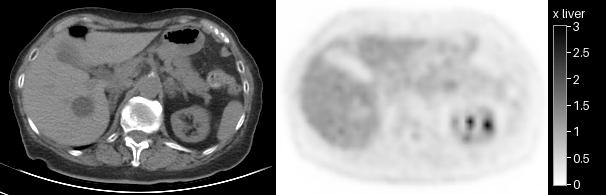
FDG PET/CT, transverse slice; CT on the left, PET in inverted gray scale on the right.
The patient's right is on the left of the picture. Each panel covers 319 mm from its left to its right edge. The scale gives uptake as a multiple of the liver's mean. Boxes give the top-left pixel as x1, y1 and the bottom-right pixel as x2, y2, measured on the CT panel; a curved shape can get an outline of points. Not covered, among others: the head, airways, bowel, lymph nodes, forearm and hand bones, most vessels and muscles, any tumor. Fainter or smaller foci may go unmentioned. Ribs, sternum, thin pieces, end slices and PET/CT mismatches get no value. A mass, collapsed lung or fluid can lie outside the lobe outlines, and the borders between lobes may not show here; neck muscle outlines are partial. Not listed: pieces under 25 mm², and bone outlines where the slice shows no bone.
Abdominal level.
The right adrenal gland is at x1=108 y1=92 x2=120 y2=110. Gallbladder at x1=57 y1=44 x2=81 y2=66. Left kidney x1=171 y1=106 x2=208 y2=142: mean uptake 0.8 times the liver's. Liver x1=22 y1=32 x2=157 y2=145: here 1.0 times the whole liver's mean. The pancreas is at x1=173 y1=66 x2=209 y2=101 and x1=122 y1=58 x2=139 y2=72. Spleen: x1=217 y1=101 x2=241 y2=139. Stomach x1=158 y1=26 x2=204 y2=68: mean uptake 0.6 times the liver's. The aorta is at x1=137 y1=75 x2=161 y2=97, mean uptake 0.9 times the liver's. The inferior vena cava is at x1=107 y1=78 x2=131 y2=93, mean uptake 0.8 times the liver's. Left deep back muscles, x1=141 y1=146 x2=191 y2=169, mean uptake 0.4 times the liver's. Right deep back muscles, x1=84 y1=146 x2=130 y2=164, mean uptake 0.4 times the liver's. Vertebrae (parts of two levels) at x1=133 y1=98 x2=159 y2=115 and x1=121 y1=108 x2=157 y2=132 and x1=125 y1=138 x2=147 y2=165. Right ribs at x1=29 y1=49 x2=36 y2=60 and x1=18 y1=74 x2=23 y2=87 and x1=29 y1=119 x2=37 y2=133 and x1=108 y1=134 x2=116 y2=140 and x1=69 y1=151 x2=80 y2=155. The left ribs are at x1=237 y1=61 x2=244 y2=72 and x1=244 y1=81 x2=248 y2=92 and x1=236 y1=115 x2=244 y2=129 and x1=165 y1=143 x2=190 y2=151 and x1=204 y1=147 x2=215 y2=154.
Increased uptake in or close to the left kidney lies at x1=192 y1=119 x2=196 y2=124 and x1=208 y1=121 x2=214 y2=129; highest among them: peak uptake 2.9 times the liver's mean.